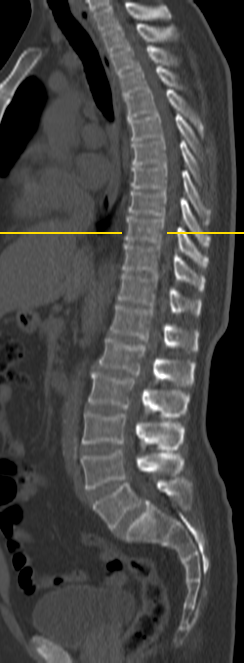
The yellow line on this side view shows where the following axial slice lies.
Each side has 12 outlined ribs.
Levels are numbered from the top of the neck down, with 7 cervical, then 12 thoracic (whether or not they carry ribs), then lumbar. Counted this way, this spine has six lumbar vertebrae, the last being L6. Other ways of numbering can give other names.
The line runs through the body of T10.
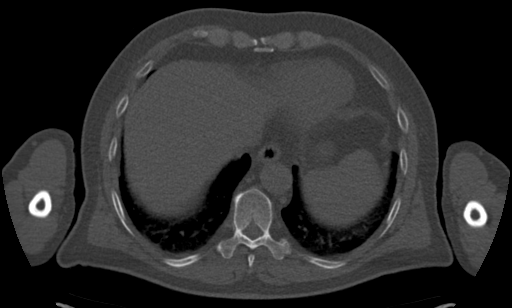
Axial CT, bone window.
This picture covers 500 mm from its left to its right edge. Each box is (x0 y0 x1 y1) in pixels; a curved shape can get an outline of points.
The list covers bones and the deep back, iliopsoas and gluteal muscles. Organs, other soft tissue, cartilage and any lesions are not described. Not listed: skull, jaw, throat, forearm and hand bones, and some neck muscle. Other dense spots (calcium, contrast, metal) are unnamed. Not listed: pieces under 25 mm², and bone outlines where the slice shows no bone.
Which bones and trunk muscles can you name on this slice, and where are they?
[{"structure": "part of T9", "location": "(248 254 254 265)"}, {"structure": "T10 vertebra", "location": "(220 189 285 259)"}, {"structure": "left 6th rib", "location": "(371 67 388 89)"}, {"structure": "left 7th rib", "location": "(397 109 407 132)"}, {"structure": "left 8th rib", "location": "(400 150 407 174)"}, {"structure": "left 9th rib", "location": "(380 198 399 237)"}, {"structure": "left 10th rib", "location": "(301 255 344 268) and (281 239 290 252)"}, {"structure": "right 6th rib", "location": "(137 61 151 77)"}, {"structure": "right 7th rib", "location": "(117 97 126 117)"}, {"structure": "right 8th rib", "location": "(109 138 116 160)"}, {"structure": "right 9th rib", "location": "(112 192 134 236)"}, {"structure": "right 10th rib", "location": "(166 254 201 266) and (216 241 221 249)"}, {"structure": "sternum", "location": "(255 48 272 51)"}, {"structure": "left humerus", "location": "(463 199 486 228)"}, {"structure": "right humerus", "location": "(29 188 51 218)"}, {"structure": "left deep back muscles", "location": "(255 250 310 280)"}, {"structure": "right deep back muscles", "location": "(195 250 245 279)"}]